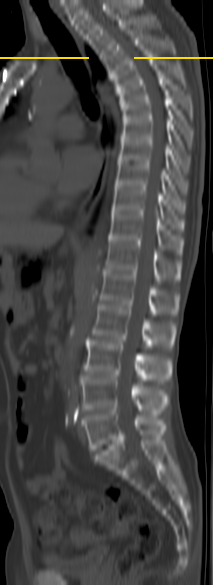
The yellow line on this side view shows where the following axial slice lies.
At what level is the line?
The line runs through the body of T3.
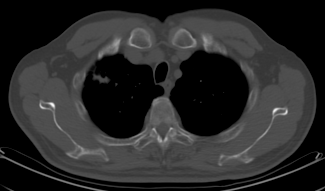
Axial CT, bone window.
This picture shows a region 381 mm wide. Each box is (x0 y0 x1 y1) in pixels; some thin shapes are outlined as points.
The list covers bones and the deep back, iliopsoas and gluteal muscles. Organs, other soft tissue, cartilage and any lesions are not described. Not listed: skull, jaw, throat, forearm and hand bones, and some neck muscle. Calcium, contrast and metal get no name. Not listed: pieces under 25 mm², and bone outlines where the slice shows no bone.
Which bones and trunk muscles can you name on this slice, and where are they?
T3 at (150 98 174 124) and (158 140 168 150). Part of T4 at (164 128 190 145) and outline 153,128 161,139 151,141 140,149 137,149 135,146 139,141 147,137. The left rib 1 is at (203 39 225 54). Left rib 2: (241 63 252 77). Left rib 3 at (248 92 256 109). The left rib 4 is at (219 126 240 141) and (177 125 194 140). Right rib 1: (98 39 119 58). Right rib 2: (73 74 84 88). The right rib 3 is at (77 102 86 119). The right rib 4 is at outline 147,127 147,133 144,137 127,145 109,145 101,138 101,135 117,139 132,138. Left clavicle: (171 28 197 48). Right clavicle: (126 28 152 48). Left scapula: outline 284,106 287,113 277,115 268,130 249,150 252,160 246,162 232,157 219,164 220,154 234,154 250,146 268,127 273,108. The right scapula is at outline 40,100 54,103 57,123 77,143 88,148 101,146 107,159 92,153 76,158 69,156 67,152 73,146 71,140 56,125 52,113 40,107. Left paraspinal muscles at (168 144 192 160). Right paraspinal muscles: (136 144 159 160).